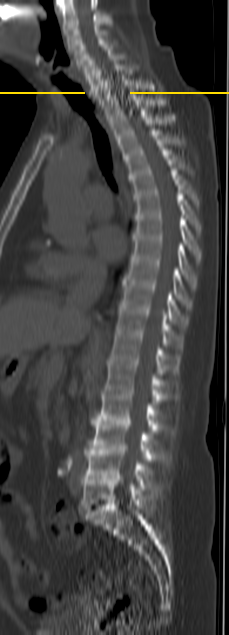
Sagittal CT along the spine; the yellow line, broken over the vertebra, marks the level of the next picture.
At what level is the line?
The slice is at C7.
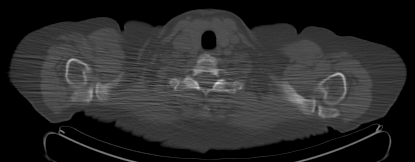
Transverse CT slice, bone window.
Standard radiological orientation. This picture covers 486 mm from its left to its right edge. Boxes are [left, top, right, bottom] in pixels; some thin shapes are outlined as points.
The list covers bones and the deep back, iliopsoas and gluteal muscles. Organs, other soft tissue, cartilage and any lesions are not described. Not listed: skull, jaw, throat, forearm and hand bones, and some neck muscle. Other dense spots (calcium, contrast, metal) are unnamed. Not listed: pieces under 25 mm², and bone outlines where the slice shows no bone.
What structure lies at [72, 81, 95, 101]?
Right scapula.
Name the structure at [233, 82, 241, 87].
Left 1st rib.
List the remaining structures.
Part of C6: [203, 54, 211, 57]
Right clavicle: [95, 83, 111, 98]
Left humerus: [317, 72, 346, 105]
Left clavicle: [282, 83, 315, 112]
C7 vertebra: [186, 58, 229, 76] and [192, 86, 216, 94]
Right deep back muscles: [175, 90, 198, 111]
Right humerus: [65, 58, 89, 89]
Left scapula: [316, 101, 337, 117]
Left deep back muscles: [211, 93, 231, 114]
Part of T1: [213, 79, 237, 92] and [175, 77, 198, 89]
Right 1st rib: [170, 79, 179, 85]